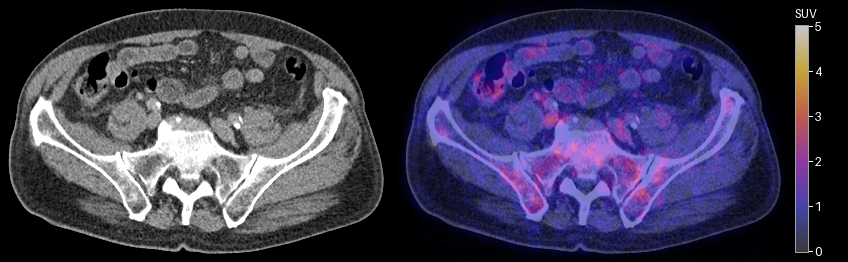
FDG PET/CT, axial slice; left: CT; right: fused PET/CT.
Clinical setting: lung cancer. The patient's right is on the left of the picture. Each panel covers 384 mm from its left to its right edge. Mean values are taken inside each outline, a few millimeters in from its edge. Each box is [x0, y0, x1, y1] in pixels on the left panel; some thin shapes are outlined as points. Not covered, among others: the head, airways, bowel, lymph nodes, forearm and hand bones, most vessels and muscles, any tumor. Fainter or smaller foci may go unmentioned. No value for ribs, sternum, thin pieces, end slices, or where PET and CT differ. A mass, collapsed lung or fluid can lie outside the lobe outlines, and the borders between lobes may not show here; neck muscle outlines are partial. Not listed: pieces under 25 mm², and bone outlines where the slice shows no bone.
The slice passes through the pelvis.
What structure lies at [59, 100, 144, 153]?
Right iliopsoas, SUVmean about 0.9.
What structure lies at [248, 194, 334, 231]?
Left gluteus maximus, SUVmean about 0.7.
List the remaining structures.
Right iliac artery: [147, 98, 160, 110]
Right iliac vein: [147, 112, 160, 128]
Left iliac artery: [228, 114, 241, 128]
Left ilium: outline 325,88 340,92 346,100 329,142 317,153 282,171 261,192 243,221 235,227 228,227 224,208 234,192 244,184 256,160 259,157 286,157 301,148 318,130 324,113 322,91; SUVmean about 1.4
Left deep back muscles: [193, 202, 220, 230]; SUVmean about 0.9
Right ilium: outline 41,97 52,101 50,104 56,120 79,145 93,154 120,154 124,167 150,203 141,221 130,216 121,192 100,170 64,148 44,140 36,144 30,115; SUVmean about 1.4
Left iliac vein: [211, 118, 233, 140]; SUVmean about 1.8
Right gluteus maximus: [76, 197, 121, 222]; SUVmean about 0.6
Right gluteus medius: outline 42,145 66,152 106,178 115,188 115,196 101,196 54,171 39,153; SUVmean about 0.7
Right deep back muscles: [150, 198, 180, 227]; SUVmean about 0.7
Left iliopsoas: [242, 103, 323, 156]; SUVmean about 1.0
Left gluteus medius: outline 347,125 354,129 354,144 350,149 349,167 340,179 278,201 265,202 262,199 276,181 321,157; SUVmean about 0.9
Sacrum: [122, 126, 253, 204] and outline 168,178 175,181 177,187 187,195 195,192 202,181 206,181 212,189 212,196 204,194 194,199 187,219 182,213 184,203 175,194 164,191; SUVmean about 1.6